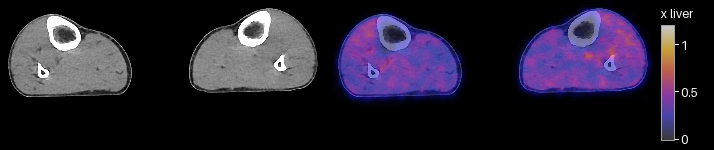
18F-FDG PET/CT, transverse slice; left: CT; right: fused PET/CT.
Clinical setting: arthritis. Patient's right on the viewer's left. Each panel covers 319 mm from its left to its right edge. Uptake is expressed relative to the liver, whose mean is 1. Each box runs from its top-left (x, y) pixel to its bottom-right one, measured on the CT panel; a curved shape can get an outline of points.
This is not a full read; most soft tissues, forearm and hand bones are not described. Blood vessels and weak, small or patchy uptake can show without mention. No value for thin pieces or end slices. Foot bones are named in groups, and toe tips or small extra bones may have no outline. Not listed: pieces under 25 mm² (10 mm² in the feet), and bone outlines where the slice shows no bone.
The slice passes through the lower legs.
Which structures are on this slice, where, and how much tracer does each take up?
Outlined structures:
- Left fibula: (274, 54) to (285, 70)
- Right fibula: (38, 64) to (49, 78)
- Left tibia: (239, 10) to (272, 46); mean uptake 0.1 times the liver's
- Right tibia: (47, 14) to (80, 50); mean uptake 0.1 times the liver's